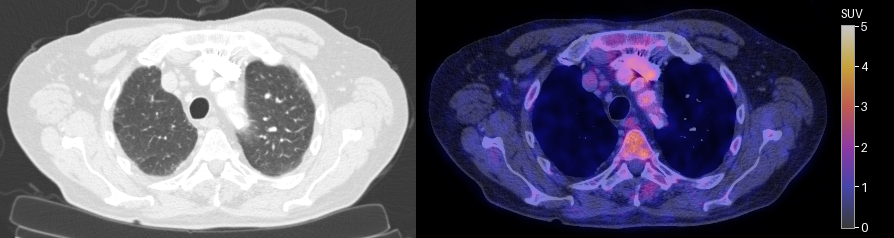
[18F]FDG PET/CT, axial slice (lung window); CT on the left, PET fused with CT on the right.
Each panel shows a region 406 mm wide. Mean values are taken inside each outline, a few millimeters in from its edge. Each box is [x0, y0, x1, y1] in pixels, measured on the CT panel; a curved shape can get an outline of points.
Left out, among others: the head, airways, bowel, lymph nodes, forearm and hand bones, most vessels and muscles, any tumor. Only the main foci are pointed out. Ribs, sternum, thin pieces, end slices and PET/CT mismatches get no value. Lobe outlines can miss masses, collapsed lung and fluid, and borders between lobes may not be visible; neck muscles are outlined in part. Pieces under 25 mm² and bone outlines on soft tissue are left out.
The slice passes through the chest.
The left upper lobe is at [236, 59, 314, 175], SUVmean 0.5. Right upper lobe, [113, 65, 197, 175], SUVmean 0.5. Left deep back muscles [221, 183, 248, 203]: SUVmean 1.4. The right deep back muscles are at [182, 182, 211, 205], SUVmean 0.8. Left scapula at outline 346,129 358,130 361,135 357,139 349,140 341,148 337,164 309,192 309,203 292,203 285,209 286,202 301,198 313,182 334,164 336,159 333,151 340,147. Right scapula outline 64,137 79,137 90,167 118,190 138,198 151,196 152,201 130,199 115,204 106,201 111,193 109,187 89,169 77,147 63,146: SUVmean 1.1. Sternum at [172, 30, 245, 54]. Vertebrae (parts of two levels) [198, 129, 234, 160] and [221, 162, 249, 189] and [182, 164, 211, 189] and [215, 184, 220, 205]: SUVmean 2.6. Right ribs at [138, 47, 161, 64] and [105, 82, 118, 109] and [105, 132, 114, 148] and outline 196,156 199,161 198,165 175,188 159,189 153,186 181,174 193,163 and [118, 158, 131, 174]. Left ribs: [261, 48, 280, 63] and [301, 67, 317, 92] and [316, 105, 323, 123] and [310, 136, 320, 155] and outline 234,153 243,165 258,176 269,179 295,175 302,177 291,188 276,188 272,181 265,178 252,182 233,165 231,159.